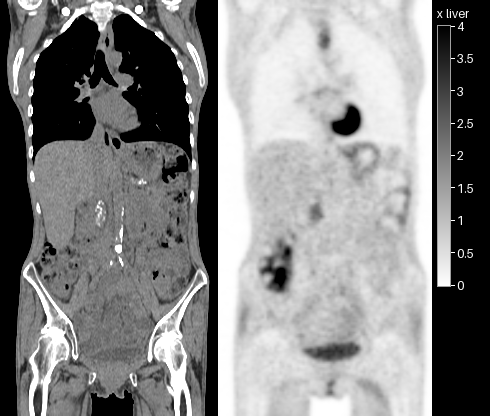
[18F]FDG PET/CT, coronal slice; left: CT; right: PET, darker meaning more uptake.
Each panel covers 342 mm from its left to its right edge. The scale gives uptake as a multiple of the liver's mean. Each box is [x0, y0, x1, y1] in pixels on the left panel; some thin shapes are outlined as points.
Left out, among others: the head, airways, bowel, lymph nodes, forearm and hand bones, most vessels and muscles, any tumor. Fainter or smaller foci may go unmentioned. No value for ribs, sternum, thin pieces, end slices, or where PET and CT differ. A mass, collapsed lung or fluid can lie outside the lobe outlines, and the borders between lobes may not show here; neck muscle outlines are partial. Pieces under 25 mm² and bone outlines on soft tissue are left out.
The plane lies in the middle of the trunk.
Urinary bladder, [84, 341, 143, 361], peak uptake 3.3 times the liver's mean. Liver [34, 141, 111, 248]: mean uptake on this slice 1.0 times the whole liver's mean. The left lower lobe is at [121, 99, 190, 156], mean uptake 0.3 times the liver's. The right lower lobe is at [32, 105, 94, 153], mean uptake 0.3 times the liver's. Right middle lobe [32, 97, 85, 123]: mean uptake 0.3 times the liver's. Left upper lobe, [113, 15, 184, 108], mean uptake 0.2 times the liver's. The right upper lobe is at [32, 17, 97, 106], mean uptake 0.3 times the liver's. Stomach [121, 141, 165, 179]: mean uptake 1.4 times the liver's. Myocardium, [120, 112, 138, 130], peak over 4 x liver, where the scale ends. The left atrium is at [93, 94, 126, 125], mean uptake 1.0 times the liver's. Aorta [111, 169, 123, 231] and [107, 52, 122, 65]: mean uptake 0.8 times the liver's. Left iliac artery: outline 120,255 122,255 133,268 134,276 139,285 140,291 135,284 134,277 127,271 125,267 123,267 119,258. Right iliac artery at outline 109,262 111,262 111,265 99,275 94,288 90,290 89,295 86,297 86,292 91,279 100,271 102,266 106,266. Left iliac vein at [114, 262, 120, 271] and [144, 305, 148, 314]. Right iliac vein at [76, 304, 79, 310]. The inferior vena cava is at [87, 124, 104, 155] and [93, 176, 106, 198] and [100, 244, 108, 248], mean uptake 0.7 times the liver's. Pulmonary artery [80, 86, 100, 96] and [115, 73, 131, 83]: mean uptake 0.8 times the liver's. Left gluteus medius, [193, 287, 204, 346], mean uptake 1.2 times the liver's. The right gluteus medius is at [20, 283, 33, 348], mean uptake 1.3 times the liver's. Left gluteus minimus [182, 302, 193, 348]: mean uptake 0.8 times the liver's. Right gluteus minimus, [29, 290, 44, 342], mean uptake 0.8 times the liver's. The left iliopsoas is at outline 140,274 145,275 148,279 148,284 153,290 153,295 159,305 172,302 185,289 186,293 161,318 155,318 151,311 146,308 142,299, mean uptake 0.6 times the liver's. Right iliopsoas outline 82,274 86,275 85,295 75,305 71,316 65,316 53,301 52,296 63,304 67,304 74,291 74,285: mean uptake 0.8 times the liver's. Left ilium and acetabulum outline 199,268 205,275 206,282 193,292 183,309 183,314 178,324 181,336 178,340 165,338 159,342 151,349 151,359 149,361 149,339 157,322 167,315 184,297 194,280 196,270: mean uptake 0.7 times the liver's. The left inferior pubic (ischiopubic) ramus is at [128, 373, 136, 385]. Right ilium and acetabulum outline 29,262 33,264 40,284 44,287 49,297 71,322 73,334 75,335 76,353 78,354 75,359 69,342 66,344 59,336 46,336 41,331 46,325 48,317 38,292 23,276 23,272: mean uptake 0.8 times the liver's. Right inferior pubic (ischiopubic) ramus: [88, 373, 95, 383]. The left clavicle is at [137, 6, 140, 12]. Right clavicle at [63, 7, 67, 14]. Left femur [154, 337, 190, 415]: mean uptake 0.5 times the liver's. Right femur, [29, 334, 68, 415], mean uptake 0.5 times the liver's. Left humerus: [161, 0, 180, 5]. Right humerus, [18, 0, 40, 10], mean uptake 0.2 times the liver's. The left scapula is at outline 187,43 190,43 197,52 201,72 203,73 203,85 199,83 198,71 188,50 and [166, 6, 178, 12], mean uptake 0.7 times the liver's. The right scapula is at [12, 47, 22, 93] and [29, 9, 36, 14], mean uptake 0.7 times the liver's. The vertebrae (parts of three levels) are at [95, 0, 106, 5] and [91, 2, 111, 18] and [95, 19, 108, 29], mean uptake 0.9 times the liver's. The right ribs are at outline 80,7 87,7 87,10 85,12 77,14 70,25 62,33 60,33 60,30 63,26 74,16 74,11 and [44, 41, 51, 48] and [34, 54, 38, 63] and [29, 71, 34, 80] and [29, 88, 33, 96] and [27, 105, 31, 117] and [29, 126, 33, 136] and [29, 146, 33, 156] and [30, 172, 33, 181] and [36, 202, 40, 213]. Left ribs at outline 115,6 127,7 137,19 139,19 145,24 145,27 135,21 129,12 119,10 118,8 115,8 and [155, 32, 163, 40] and [171, 49, 176, 55] and [177, 62, 181, 68] and [182, 77, 186, 83] and [185, 94, 190, 104] and [188, 112, 193, 125] and [189, 135, 193, 145] and [192, 159, 195, 168] and [190, 191, 193, 201].
There is a focus of increased uptake in the chest, near the midline, next to the left upper lobe and the spine (peak uptake 2.7 times the liver's mean), at [100, 26, 111, 50]. Focal uptake in the chest, near the midline, at [110, 137, 113, 140]: peak uptake 1.4 times the liver's mean.
There is increased uptake outside the named organs at [110, 390, 113, 393] (peak uptake 2.3 times the liver's mean). Uptake is also increased at [41, 240, 73, 291] and [93, 204, 103, 218] (highest among them: peak over 4 x liver, where the scale ends).